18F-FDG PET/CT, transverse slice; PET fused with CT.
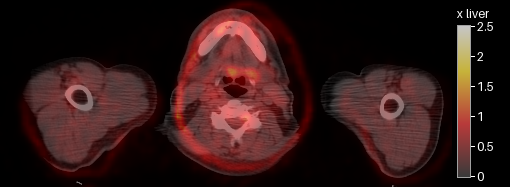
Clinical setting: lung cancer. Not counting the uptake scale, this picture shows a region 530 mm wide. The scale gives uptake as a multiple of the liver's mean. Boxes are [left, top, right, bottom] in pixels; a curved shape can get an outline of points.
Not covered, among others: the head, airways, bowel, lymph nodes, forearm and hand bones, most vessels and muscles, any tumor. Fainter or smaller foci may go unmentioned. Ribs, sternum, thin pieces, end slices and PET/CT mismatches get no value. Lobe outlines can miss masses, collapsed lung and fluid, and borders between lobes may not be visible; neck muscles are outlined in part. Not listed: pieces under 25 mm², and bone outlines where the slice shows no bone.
Level of the middle cervical spine.
On this slice:
Left deep back muscles (part): [246, 138, 252, 145]
Left humerus: [380, 93, 403, 118]; mean uptake 0.3 times the liver's
Right humerus: [65, 84, 91, 109]; mean uptake 0.3 times the liver's
Cervical vertebrae (parts of two levels): [228, 100, 238, 105] and [211, 105, 260, 144]